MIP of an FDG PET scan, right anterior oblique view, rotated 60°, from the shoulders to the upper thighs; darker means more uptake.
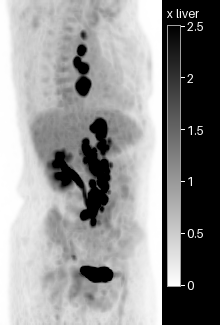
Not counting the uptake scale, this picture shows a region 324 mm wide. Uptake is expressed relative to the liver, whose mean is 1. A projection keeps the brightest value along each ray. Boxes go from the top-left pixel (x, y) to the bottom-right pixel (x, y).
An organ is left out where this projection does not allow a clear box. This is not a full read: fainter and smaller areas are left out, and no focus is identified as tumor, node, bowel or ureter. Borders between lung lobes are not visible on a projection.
From top to bottom:
- Heart: (73, 64) to (135, 112); peak uptake 1.1 times the liver's mean
- Liver: (30, 105) to (144, 180); projected value about 1.1 x the liver's mean
- Left kidney: (74, 137) to (107, 185); peak above 2.5 times the liver's mean, the top of the scale
- Right kidney: (42, 147) to (81, 195); peak above 2.5 times the liver's mean, the top of the scale
- Urinary bladder: (77, 264) to (115, 285); peak above 2.5 times the liver's mean, the top of the scale
Increased uptake in the lower chest or upper abdomen, left of the midline covers (89, 119) to (111, 155) (peak above 2.5 times the liver's mean, the top of the scale). Focal uptake in the chest, left of the midline, at (73, 75) to (92, 98): peak above 2.5 times the liver's mean, the top of the scale. Focal uptake in the chest, near the midline, at (71, 55) to (90, 75): peak above 2.5 times the liver's mean, the top of the scale. A focus of increased uptake lies in the chest, near the midline, at (76, 44) to (85, 58); peak above 2.5 times the liver's mean, the top of the scale. There is a focus of increased uptake in the chest, near the midline (peak uptake 2.3 times the liver's mean), at (79, 29) to (88, 40).
Further areas of uptake project over the abdomen or pelvis at (74, 174) to (102, 228), (81, 137) to (89, 144) and (82, 156) to (88, 164); brightest of these: peak above 2.5 times the liver's mean, the top of the scale.